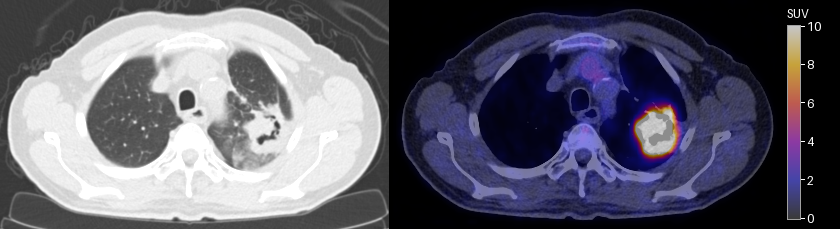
18F-FDG PET/CT, axial view (lung window); CT on the left, PET fused with CT on the right.
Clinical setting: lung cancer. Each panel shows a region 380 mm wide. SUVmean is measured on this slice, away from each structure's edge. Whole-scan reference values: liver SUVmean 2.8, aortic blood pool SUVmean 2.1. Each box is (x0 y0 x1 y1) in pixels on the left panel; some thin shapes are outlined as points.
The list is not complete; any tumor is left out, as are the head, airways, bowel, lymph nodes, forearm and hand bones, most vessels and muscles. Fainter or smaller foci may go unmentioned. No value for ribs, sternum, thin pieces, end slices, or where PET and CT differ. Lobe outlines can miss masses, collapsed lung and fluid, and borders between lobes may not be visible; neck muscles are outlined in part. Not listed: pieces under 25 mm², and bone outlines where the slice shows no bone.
Thoracic level.
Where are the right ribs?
At (101 54 125 81) and (76 114 86 136) and outline 170,143 174,147 173,155 153,173 119,178 105,173 99,167 142,168 155,161.
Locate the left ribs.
At (264 52 286 84) and (287 129 300 151) and outline 209,146 213,154 232,169 252,174 268,174 255,181 228,178 208,160 206,151.
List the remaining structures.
Right deep back muscles: (156 171 183 193); SUVmean 1.0
Left upper lobe: outline 236,51 254,52 266,63 278,84 285,89 290,106 290,117 287,118 285,105 278,98 251,100 237,120 232,120 235,132 228,137 241,149 233,147 231,152 240,159 266,164 251,170 227,164 207,131 210,123 218,118 222,126 228,118 229,91 241,103 247,102 230,79 229,58; SUVmean 0.8, well below the liver
Right scapula: outline 46,132 57,135 61,159 74,174 91,186 117,189 122,196 101,193 82,197 80,182 61,164 57,149 44,137; SUVmean 1.0
Left deep back muscles: (193 174 221 196); SUVmean 1.1
Left scapula: outline 330,131 335,131 337,135 322,147 318,163 300,181 298,187 302,195 270,195 262,200 263,192 288,186 312,166 319,155 321,134; SUVmean 0.9
Sternum: (164 32 215 49)
Right upper lobe: (87 57 181 167); SUVmean 0.5, well below the liver
Vertebrae (parts of two levels): (175 123 208 148) and outline 179,148 181,148 180,157 183,167 176,167 165,178 159,179 155,174 156,171 162,165 171,163 178,154 and (195 152 221 181) and (186 168 192 196); SUVmean 1.9
A focus of increased uptake lies in the left lung field, in or next to the left upper lobe, at (240 103 286 159); peak above SUV 10, the top of the scale.